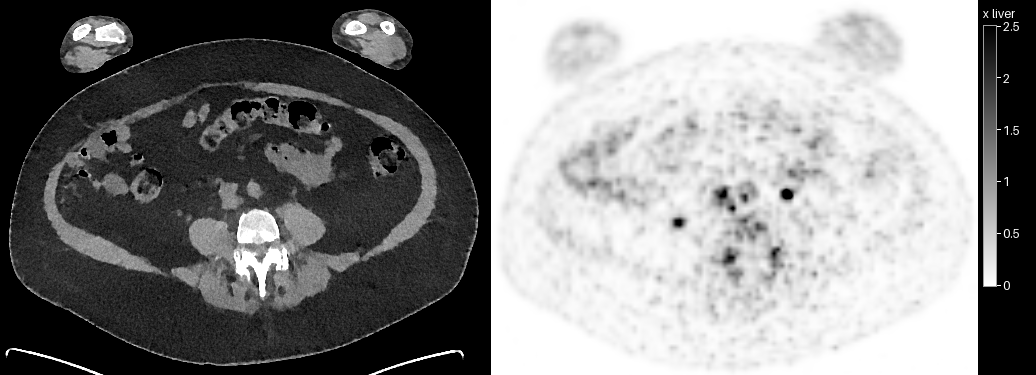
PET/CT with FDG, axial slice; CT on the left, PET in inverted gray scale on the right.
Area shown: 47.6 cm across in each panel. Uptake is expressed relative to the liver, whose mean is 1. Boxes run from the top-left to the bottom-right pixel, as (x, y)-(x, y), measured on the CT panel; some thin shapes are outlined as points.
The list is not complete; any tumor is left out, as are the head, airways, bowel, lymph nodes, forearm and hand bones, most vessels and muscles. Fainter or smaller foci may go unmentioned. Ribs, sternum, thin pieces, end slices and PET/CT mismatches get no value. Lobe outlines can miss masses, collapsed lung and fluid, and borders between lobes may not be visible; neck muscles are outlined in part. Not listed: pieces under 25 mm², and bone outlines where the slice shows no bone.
The slice passes through the abdomen.
Structures:
Left common iliac artery: (248, 182)-(262, 197)
Right common iliac artery: (218, 182)-(236, 200)
Left deep back muscles: (269, 259)-(327, 306); mean uptake 0.3 times the liver's
Right deep back muscles: (200, 270)-(256, 311); mean uptake 0.3 times the liver's
Left psoas: (280, 204)-(322, 245); mean uptake 0.3 times the liver's
Right psoas: (192, 219)-(231, 254); mean uptake 0.3 times the liver's
Vertebrae (parts of two levels): (238, 211)-(278, 243) and (282, 249)-(287, 268) and outline (270, 251) (278, 252) (281, 265) (276, 268) (278, 264) (273, 262) (267, 267) (264, 294) (261, 296) (255, 269) (247, 263) (248, 274) (242, 276) (239, 271) (245, 252) (256, 263) (263, 264) and (236, 257)-(240, 273); mean uptake 1.0 times the liver's
There is increased uptake outside the named organs at (184, 219)-(190, 225) (peak above 2.5 times the liver's mean, the top of the scale). Uptake is also increased at (291, 189)-(301, 198) (peak above 2.5 times the liver's mean, the top of the scale).